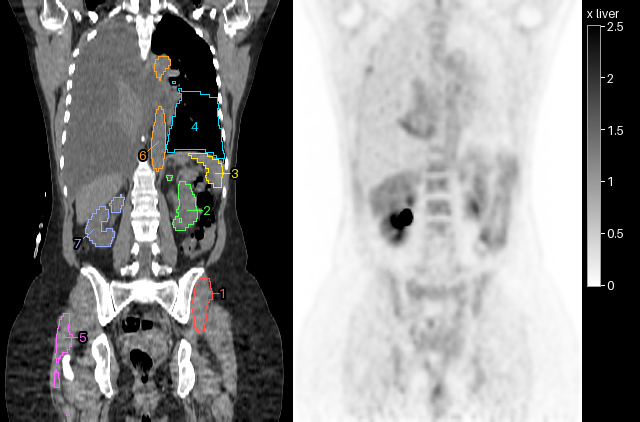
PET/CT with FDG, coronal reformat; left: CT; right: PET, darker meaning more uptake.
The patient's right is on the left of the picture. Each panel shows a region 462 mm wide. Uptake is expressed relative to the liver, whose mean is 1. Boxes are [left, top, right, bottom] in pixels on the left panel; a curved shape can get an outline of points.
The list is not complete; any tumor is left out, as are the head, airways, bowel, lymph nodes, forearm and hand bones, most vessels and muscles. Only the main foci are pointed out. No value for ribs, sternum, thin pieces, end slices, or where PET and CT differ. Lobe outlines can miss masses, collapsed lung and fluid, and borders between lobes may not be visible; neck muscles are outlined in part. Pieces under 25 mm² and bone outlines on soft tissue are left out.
The plane lies in the middle of the trunk.
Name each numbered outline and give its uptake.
1: left gluteus medius, about 0.3 x liver
2: left kidney
3: spleen, about 0.8 x liver
4: lower lobe of the left lung, about 0.3 x liver
5: right gluteus maximus, about 0.3 x liver
6: aorta, about 0.8 x liver
7: right kidney, about 1.6 x liver
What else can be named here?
Liver: [76, 175, 121, 224]; mean uptake on this slice 1.1 times the whole liver's mean
Upper lobe of the left lung: [152, 16, 217, 96]; about 0.3 x liver
Pancreas: [183, 169, 197, 180]
Stomach with its contents: [175, 153, 187, 162]
Pulmonary artery: [169, 69, 177, 77]
Left gluteus maximus: [208, 306, 233, 390] and [214, 394, 229, 421]; about 0.2 x liver
Right gluteus medius: [69, 275, 94, 333]; about 0.3 x liver
Left psoas muscle: [158, 197, 175, 262]; about 0.2 x liver
Right psoas muscle: [113, 200, 130, 268]; about 0.3 x liver
Left iliac bone: [172, 269, 202, 321]; about 0.7 x liver
Left pelvic bone: [178, 341, 193, 396]; about 0.6 x liver
Right iliac bone: [81, 266, 115, 324]; about 0.7 x liver
Right iliac bone, acetabulum and ischium: [92, 334, 112, 396]; about 0.7 x liver
Sacrum: [109, 281, 177, 312]; about 0.8 x liver
Left clavicle: [194, 9, 202, 18]
Right clavicle: [89, 13, 96, 21]
Right femur: [63, 356, 72, 380]
Left humerus: [224, 0, 249, 30]; about 0.1 x liver
Right humerus: [41, 0, 66, 30]; about 0.2 x liver
Left scapula: [224, 25, 235, 37] and [211, 9, 215, 18]
Right scapula: [75, 13, 80, 18] and [58, 31, 61, 33]
Vertebrae (parts of 11 levels): [131, 0, 138, 2] and [151, 0, 158, 2] and [151, 0, 166, 12] and [122, 3, 138, 12] and [136, 16, 153, 30] and [138, 31, 151, 43] and [139, 44, 149, 55] and [135, 159, 152, 174] and [132, 175, 156, 193] and [131, 197, 158, 215] and [132, 219, 157, 240] and [131, 244, 138, 252] and [152, 244, 159, 252] and [121, 263, 138, 274] and [152, 263, 171, 274]; about 0.9 x liver
Right ribs: [111, 3, 120, 15] and [126, 13, 135, 21] and [87, 31, 94, 40] and [74, 50, 77, 55] and [69, 66, 74, 74] and [67, 81, 71, 90] and [66, 94, 70, 105] and [65, 113, 68, 121] and [62, 131, 64, 143] and [60, 156, 63, 168] and [64, 188, 66, 196]
Left ribs: [168, 3, 176, 12] and [154, 16, 160, 21] and [196, 28, 201, 37] and [211, 47, 214, 52] and [213, 59, 218, 68] and [216, 75, 220, 87] and [218, 94, 221, 102] and [218, 109, 222, 121] and [222, 131, 224, 140] and [225, 159, 227, 168] and [223, 188, 225, 196]
Increased uptake in or close to the right kidney lies at [97, 209, 119, 237]; peak above the display maximum of 2.5 x liver.
Focal uptake in the chest, right of the midline, at [111, 125, 116, 130]: up to 1.4 x liver.